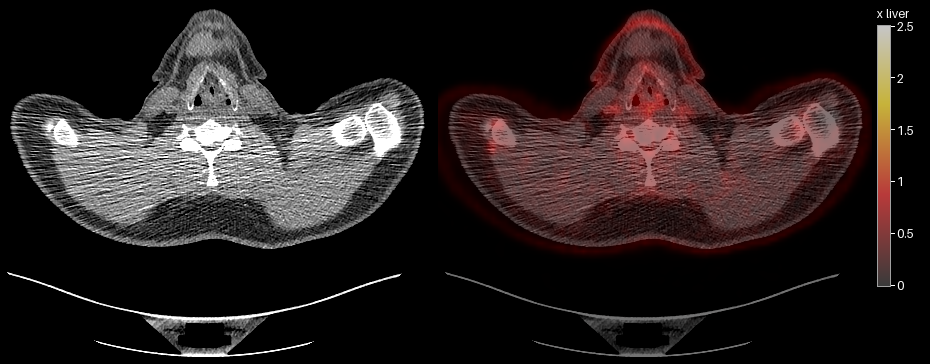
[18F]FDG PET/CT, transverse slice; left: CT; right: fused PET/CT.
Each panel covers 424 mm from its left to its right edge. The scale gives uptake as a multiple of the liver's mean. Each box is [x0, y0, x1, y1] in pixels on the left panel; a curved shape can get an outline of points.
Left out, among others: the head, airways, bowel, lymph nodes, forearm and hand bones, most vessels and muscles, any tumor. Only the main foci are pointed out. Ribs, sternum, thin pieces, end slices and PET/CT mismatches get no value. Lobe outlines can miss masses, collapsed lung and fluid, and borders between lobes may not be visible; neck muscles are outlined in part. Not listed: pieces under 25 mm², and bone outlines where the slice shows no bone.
The slice passes through the middle of the neck.
Left deep back muscles (part), [220, 155, 248, 188], mean uptake 0.3 times the liver's. The right deep back muscles (part) are at [177, 162, 200, 185], mean uptake 0.3 times the liver's. Left clavicle [328, 116, 366, 144]: mean uptake 0.4 times the liver's. Right clavicle [54, 120, 80, 145]: mean uptake 0.4 times the liver's. Left scapula [364, 104, 400, 158]: mean uptake 0.2 times the liver's. The right scapula is at [45, 122, 53, 131]. Cervical vertebrae (parts of two levels), [193, 120, 240, 144] and [183, 125, 188, 136] and outline 237,137 240,145 223,145 212,158 212,174 217,182 216,185 207,185 210,171 206,155 197,145 181,144 181,142 184,138 191,138 204,151 212,152 217,151 226,140 236,140 and [181, 145, 197, 150] and [224, 146, 240, 150], mean uptake 0.4 times the liver's.